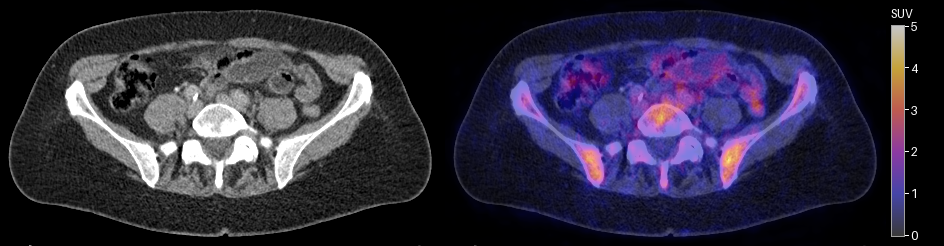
PET/CT with FDG, axial view; CT on the left, PET fused with CT on the right.
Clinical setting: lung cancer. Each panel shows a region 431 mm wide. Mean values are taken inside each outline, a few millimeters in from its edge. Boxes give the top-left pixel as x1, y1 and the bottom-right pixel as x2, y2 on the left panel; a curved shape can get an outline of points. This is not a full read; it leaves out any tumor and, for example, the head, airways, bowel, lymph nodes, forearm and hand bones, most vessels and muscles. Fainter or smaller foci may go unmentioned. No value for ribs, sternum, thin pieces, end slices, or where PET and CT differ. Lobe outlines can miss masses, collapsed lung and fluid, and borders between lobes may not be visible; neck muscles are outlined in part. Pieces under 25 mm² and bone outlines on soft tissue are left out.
Pelvic level.
The left iliac artery is at x1=232 y1=90 x2=249 y2=105. Right iliac artery: x1=185 y1=85 x2=199 y2=100. The left iliac vein is at x1=217 y1=94 x2=246 y2=111. The right iliac vein is at x1=187 y1=101 x2=202 y2=116. The left deep back muscles are at x1=227 y1=164 x2=271 y2=196, SUVmean 0.6. Right deep back muscles x1=163 y1=163 x2=212 y2=194: SUVmean 0.7. Left gluteus medius, outline 360,107 365,114 351,136 322,159 298,170 298,160 307,146, SUVmean 0.7. Right gluteus medius, outline 78,118 91,121 117,141 131,155 135,168 93,145 81,131, SUVmean 0.7. Left psoas x1=257 y1=98 x2=294 y2=126: SUVmean 0.8. Left iliacus: outline 344,94 346,94 345,100 333,116 305,133 289,136 293,130 317,120 333,109. The right psoas is at x1=144 y1=95 x2=185 y2=131, SUVmean 0.8. Right iliacus at x1=103 y1=117 x2=137 y2=139. Left ilium outline 358,70 368,75 371,84 368,102 310,140 292,164 291,177 280,188 275,177 275,157 281,141 311,134 328,123 346,103: SUVmean 2.5. Right ilium, outline 75,80 82,83 89,105 107,126 127,140 151,147 159,166 154,186 143,179 140,167 123,143 94,120 70,113 66,90, SUVmean 2.3. Sacrum at x1=160 y1=141 x2=177 y2=154 and x1=183 y1=141 x2=197 y2=149 and x1=260 y1=138 x2=271 y2=148. Vertebra x1=193 y1=104 x2=245 y2=136 and x1=227 y1=146 x2=251 y2=162 and x1=186 y1=149 x2=209 y2=163 and x1=217 y1=161 x2=222 y2=186: SUVmean 2.1.